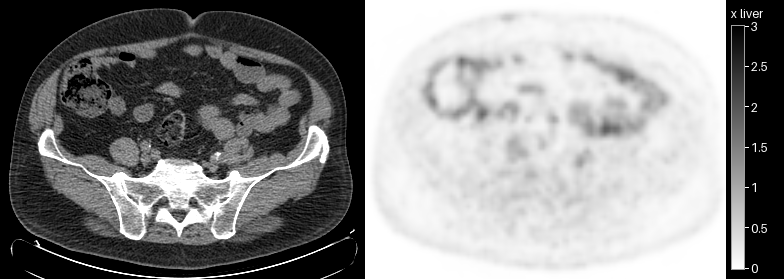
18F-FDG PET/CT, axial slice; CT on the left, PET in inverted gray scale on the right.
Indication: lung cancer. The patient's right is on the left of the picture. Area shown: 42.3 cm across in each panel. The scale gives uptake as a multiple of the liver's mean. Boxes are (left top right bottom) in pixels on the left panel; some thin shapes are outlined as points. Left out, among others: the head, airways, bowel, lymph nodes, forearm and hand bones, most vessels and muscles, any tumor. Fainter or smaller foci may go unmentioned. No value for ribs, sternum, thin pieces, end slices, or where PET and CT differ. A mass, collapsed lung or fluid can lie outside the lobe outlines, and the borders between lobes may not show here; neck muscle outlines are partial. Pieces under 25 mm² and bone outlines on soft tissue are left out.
The slice passes through the pelvis.
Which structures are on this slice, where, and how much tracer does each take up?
[{"structure": "left iliac artery", "location": "(213 152 223 162)"}, {"structure": "right iliac artery", "location": "(140 141 150 150)"}, {"structure": "left iliac vein", "location": "(204 161 217 171)"}, {"structure": "right iliac vein", "location": "(141 153 150 163)"}, {"structure": "left deep back muscles", "location": "(185 225 210 243)", "uptake": "mean uptake 0.3 times the liver's"}, {"structure": "right deep back muscles", "location": "(147 223 173 242)", "uptake": "mean uptake 0.3 times the liver's"}, {"structure": "left gluteus maximus", "location": "(243 218 277 235)", "uptake": "mean uptake 0.2 times the liver's"}, {"structure": "right gluteus maximus", "location": "(84 219 114 236)"}, {"structure": "left gluteus medius", "location": "(242 160 319 219)", "uptake": "mean uptake 0.3 times the liver's"}, {"structure": "right gluteus medius", "location": "(42 158 115 221)", "uptake": "mean uptake 0.3 times the liver's"}, {"structure": "left iliopsoas", "location": "(221 135 305 174)", "uptake": "mean uptake 0.3 times the liver's"}, {"structure": "right psoas", "location": "(111 139 138 164)", "uptake": "mean uptake 0.4 times the liver's"}, {"structure": "right iliacus", "location": "(72 156 120 174)", "uptake": "mean uptake 0.3 times the liver's"}, {"structure": "left ilium", "location": "outline 312,126 317,127 326,138 328,150 324,161 321,162 318,155 296,166 276,170 256,182 240,206 234,233 227,238 215,237 211,229 214,211 228,198 234,184 234,172 242,178 253,178 292,163 303,152", "uptake": "mean uptake 0.4 times the liver's"}, {"structure": "right ilium", "location": "outline 48,129 52,132 58,150 67,159 100,176 109,178 121,173 119,182 122,190 143,212 144,233 140,238 129,238 120,231 116,206 103,183 79,166 40,152 40,137", "uptake": "mean uptake 0.3 times the liver's"}, {"structure": "sacrum", "location": "(120 160 233 235)", "uptake": "mean uptake 0.5 times the liver's"}]